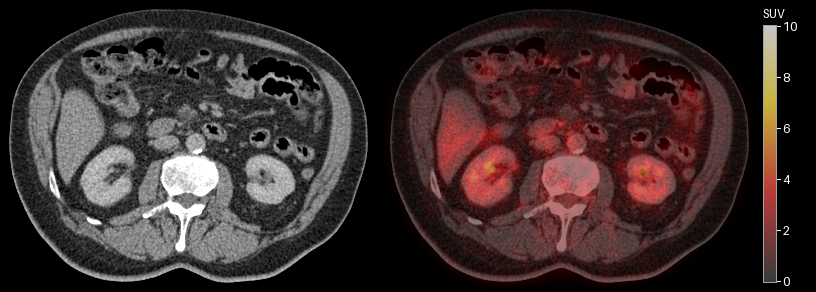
[18F]FDG PET/CT, axial view; left: CT; right: fused PET/CT.
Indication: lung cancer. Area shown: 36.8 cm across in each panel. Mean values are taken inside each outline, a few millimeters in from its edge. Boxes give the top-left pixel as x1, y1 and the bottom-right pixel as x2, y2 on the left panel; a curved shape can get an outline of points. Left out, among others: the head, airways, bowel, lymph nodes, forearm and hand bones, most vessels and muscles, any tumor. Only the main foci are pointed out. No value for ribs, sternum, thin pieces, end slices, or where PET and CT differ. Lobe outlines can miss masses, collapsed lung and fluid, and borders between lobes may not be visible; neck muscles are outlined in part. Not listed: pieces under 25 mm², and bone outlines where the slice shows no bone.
Abdominal level.
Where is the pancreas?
At x1=179 y1=105 x2=196 y2=119.
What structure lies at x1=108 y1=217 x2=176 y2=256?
Right deep back muscles, SUVmean about 0.9.
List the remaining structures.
Right kidney: x1=80 y1=146 x2=133 y2=205; SUVmean about 3.2
Liver: x1=56 y1=89 x2=102 y2=182; SUVmean about 2.3
Left deep back muscles: x1=190 y1=217 x2=255 y2=259; SUVmean about 1.0
Vertebra: x1=160 y1=157 x2=218 y2=195 and outline 168,202 185,209 194,205 203,206 201,212 191,216 187,222 183,250 176,249 180,238 179,216 171,212 167,205 152,215 144,216 151,209; SUVmean about 2.3
Left kidney: x1=245 y1=154 x2=293 y2=202; SUVmean about 3.1
Inferior vena cava: x1=154 y1=136 x2=178 y2=148
Left psoas: x1=217 y1=169 x2=230 y2=205; SUVmean about 0.9
Right psoas: x1=139 y1=163 x2=158 y2=201; SUVmean about 1.0
Aorta: x1=185 y1=133 x2=206 y2=152; SUVmean about 2.5
Right ribs: x1=50 y1=168 x2=58 y2=196 and x1=87 y1=217 x2=99 y2=222
Increased uptake in or close to the left kidney lies at x1=259 y1=167 x2=265 y2=176; peak SUV 5.3 in this picture. Increased uptake in or close to the right kidney lies at x1=104 y1=162 x2=113 y2=173; peak SUV 6.2 in this picture.